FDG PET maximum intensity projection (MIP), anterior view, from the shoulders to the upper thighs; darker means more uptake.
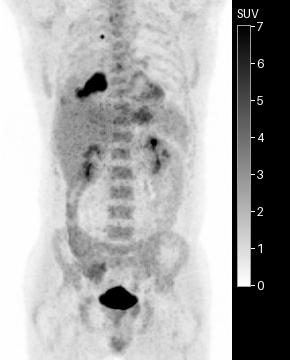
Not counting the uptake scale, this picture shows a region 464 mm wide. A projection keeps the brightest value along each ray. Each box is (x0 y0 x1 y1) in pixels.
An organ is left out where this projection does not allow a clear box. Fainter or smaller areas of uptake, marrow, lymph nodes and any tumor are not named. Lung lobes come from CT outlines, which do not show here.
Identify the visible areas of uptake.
| Structure | Location | Uptake |
|---|---|---|
| liver | (53 94 144 189) | around SUV 2.9 as projected |
| spleen | (137 97 191 153) | around SUV 2.2 as projected |
| left kidney | (138 128 176 183) | peak above the display maximum of SUV 7 |
| right kidney | (70 139 106 191) | SUV up to 6.8 here |
| bladder | (97 284 138 314) | peak above the display maximum of SUV 7 |
An area of increased uptake lies in the right lung field, in or next to the lower lobe of the right lung, covering (74 71 108 101); peak above the display maximum of SUV 7. There is a focus of increased uptake over the upper lobe of the right lung (peak above the display maximum of SUV 7), at (100 35 104 38). There is a focus of increased uptake in the chest, near the midline (SUV up to 5.1 here), at (114 62 122 74). Focal uptake in the lower neck or upper chest, near the midline, at (109 14 113 23): SUV up to 4.3 here.
Further increased uptake at (89 262 105 278) (SUV up to 5.3 here) lies outside the named organs, though on this projection it may overlap them.